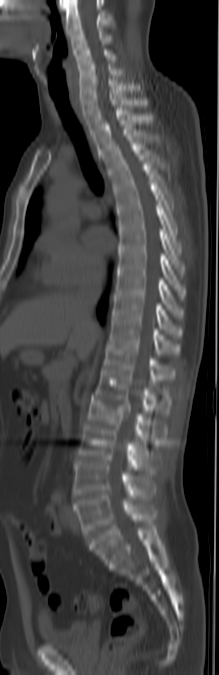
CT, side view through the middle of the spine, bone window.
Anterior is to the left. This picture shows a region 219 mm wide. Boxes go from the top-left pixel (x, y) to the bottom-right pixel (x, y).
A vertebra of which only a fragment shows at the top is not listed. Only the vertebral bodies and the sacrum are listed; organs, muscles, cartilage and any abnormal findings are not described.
[{"structure": "C2", "location": "(66, 0) to (81, 34) (cut by the top edge)"}, {"structure": "C3", "location": "(71, 35) to (87, 49)"}, {"structure": "C4", "location": "(77, 50) to (90, 64)"}, {"structure": "C5", "location": "(80, 65) to (95, 79)"}, {"structure": "C6", "location": "(80, 80) to (95, 94)"}, {"structure": "C7", "location": "(82, 99) to (99, 114)"}, {"structure": "T1", "location": "(89, 115) to (107, 130)"}, {"structure": "T2", "location": "(95, 135) to (114, 150)"}, {"structure": "T3", "location": "(105, 150) to (122, 169)"}, {"structure": "T4", "location": "(112, 170) to (131, 189)"}, {"structure": "T5", "location": "(115, 189) to (138, 209)"}, {"structure": "T6", "location": "(118, 210) to (143, 229)"}, {"structure": "T7", "location": "(119, 230) to (145, 249)"}, {"structure": "T8", "location": "(119, 250) to (146, 269)"}, {"structure": "T9", "location": "(115, 275) to (144, 299)"}, {"structure": "T10", "location": "(112, 300) to (142, 319)"}, {"structure": "T11", "location": "(110, 325) to (138, 344)"}, {"structure": "T12", "location": "(104, 350) to (135, 369)"}, {"structure": "L1", "location": "(97, 370) to (130, 399)"}, {"structure": "L2", "location": "(88, 400) to (123, 424)"}, {"structure": "L3", "location": "(81, 425) to (115, 456)"}, {"structure": "L4", "location": "(74, 464) to (108, 491)"}, {"structure": "L5", "location": "(76, 498) to (111, 529)"}, {"structure": "sacrum and coccyx", "location": "(89, 525) to (183, 664)"}]